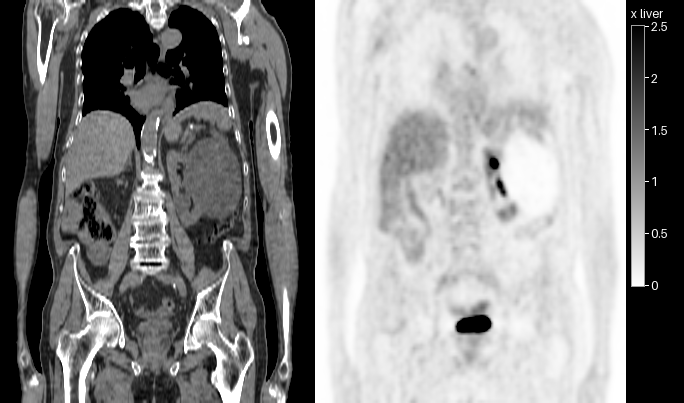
PET/CT with FDG, coronal view; CT on the left, PET in inverted gray scale on the right.
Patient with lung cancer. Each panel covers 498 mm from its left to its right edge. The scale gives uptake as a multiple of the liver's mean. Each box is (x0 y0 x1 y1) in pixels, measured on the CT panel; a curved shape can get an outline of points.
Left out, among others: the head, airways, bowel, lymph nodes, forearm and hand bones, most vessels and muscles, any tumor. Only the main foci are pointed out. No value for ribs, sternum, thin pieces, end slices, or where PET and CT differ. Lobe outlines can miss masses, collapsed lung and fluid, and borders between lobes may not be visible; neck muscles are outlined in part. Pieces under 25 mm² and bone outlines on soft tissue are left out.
The plane lies in the middle of the trunk.
The right adrenal gland is at (122 156 131 171). Urinary bladder (139 319 171 333): peak above 2.5 times the liver's mean, the top of the scale. Left kidney (167 150 203 227): mean uptake 1.0 times the liver's. Liver (65 112 134 196): here 1.0 times the whole liver's mean. Left lower lobe, (165 19 227 115), mean uptake 0.3 times the liver's. Right lower lobe: outline 128,100 131,108 137,112 138,116 142,116 144,119 139,131 139,146 137,146 137,141 135,140 134,125 126,115 121,115 120,111 112,111 111,108 99,108 103,103 111,103 112,106 124,106 and (148 44 158 71). Right middle lobe, (83 81 128 115), mean uptake 0.3 times the liver's. Left upper lobe: (171 6 216 33) and (218 50 221 58). Right upper lobe (82 9 154 93): mean uptake 0.2 times the liver's. Pancreas at (182 134 194 149). Spleen, (165 103 230 140), mean uptake 0.8 times the liver's. Left atrium (133 87 161 108): mean uptake 0.7 times the liver's. Aorta, (141 103 164 161) and (162 28 180 49), mean uptake 0.7 times the liver's. Left iliac vein (156 272 186 296): mean uptake 0.7 times the liver's. Right iliac vein, (119 269 137 293), mean uptake 0.8 times the liver's. Pulmonary artery at (124 72 134 83) and (183 69 186 71). Left gluteus medius, (231 253 254 330), mean uptake 0.3 times the liver's. Right gluteus medius (50 259 71 336): mean uptake 0.3 times the liver's. Left gluteus minimus (221 281 234 333): mean uptake 0.4 times the liver's. Right gluteus minimus, (66 281 82 330), mean uptake 0.3 times the liver's. Left iliopsoas outline 168,200 171,200 175,218 186,234 191,247 193,277 197,278 202,269 218,269 221,262 225,262 221,277 218,277 210,286 205,286 204,290 195,290 195,287 192,286 191,278 185,274 179,259 176,258 173,249 173,234 171,233 171,216 167,208: mean uptake 0.3 times the liver's. Right iliopsoas, outline 126,216 129,222 129,255 120,277 112,284 109,296 101,296 100,293 97,293 96,290 91,290 91,287 84,283 78,262 80,259 91,281 103,281 104,278 107,278 110,253, mean uptake 0.3 times the liver's. The left ilium and acetabulum are at outline 224,241 230,241 232,249 230,250 230,271 224,281 219,300 220,324 201,324 195,331 197,340 200,341 200,346 198,349 187,349 184,352 187,328 193,315 198,294 201,291 205,291 206,287 216,284 220,278 224,277 227,271 228,259 225,255, mean uptake 0.3 times the liver's. Left inferior pubic (ischiopubic) ramus and ischium at (170 362 178 374). Right ilium and acetabulum, outline 75,244 78,244 79,247 76,259 77,274 86,287 90,287 90,290 94,291 95,294 100,294 101,297 109,300 115,309 123,328 123,346 119,346 116,343 116,331 107,321 87,321 86,306 79,290 74,274 73,259 70,255 70,250, mean uptake 0.3 times the liver's. Right inferior pubic (ischiopubic) ramus and ischium: (132 362 139 374). The left femur is at (192 319 253 402), mean uptake 0.2 times the liver's. The right femur is at (56 316 118 402), mean uptake 0.2 times the liver's. The left humerus is at (266 109 280 158), mean uptake 0.2 times the liver's. Right humerus, (35 0 64 83), mean uptake 0.2 times the liver's. Left scapula: outline 210,0 221,0 223,5 227,6 228,9 232,9 233,12 240,8 244,0 249,0 248,11 243,16 239,28 240,33 244,37 245,34 248,37 248,43 239,43 238,28 231,12 226,11 217,2 210,2. Right scapula at (64 0 83 21). The vertebrae (parts of 8 levels) are at (143 0 150 2) and (140 0 179 24) and (156 25 161 27) and (138 172 163 196) and (133 197 164 218) and (131 222 167 240) and (131 244 166 261) and (143 266 157 271), mean uptake 0.5 times the liver's. Right ribs at (130 3 139 8) and (97 9 107 21) and (81 31 86 40) and (77 47 81 52) and (77 59 80 68) and (78 75 82 83) and (78 94 83 105) and (76 112 80 124) and (67 137 71 146) and (61 169 64 180). Left ribs at (211 19 217 27) and (220 34 224 43) and (222 50 226 58) and (223 66 227 74) and (225 84 230 96) and (228 106 233 118) and (236 131 239 143) and (244 162 247 174).
On PET there is increased uptake at (174 156 183 168) and (182 181 189 193), in or next to the left kidney (highest among them: peak above 2.5 times the liver's mean, the top of the scale).